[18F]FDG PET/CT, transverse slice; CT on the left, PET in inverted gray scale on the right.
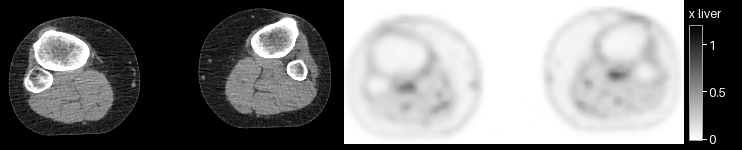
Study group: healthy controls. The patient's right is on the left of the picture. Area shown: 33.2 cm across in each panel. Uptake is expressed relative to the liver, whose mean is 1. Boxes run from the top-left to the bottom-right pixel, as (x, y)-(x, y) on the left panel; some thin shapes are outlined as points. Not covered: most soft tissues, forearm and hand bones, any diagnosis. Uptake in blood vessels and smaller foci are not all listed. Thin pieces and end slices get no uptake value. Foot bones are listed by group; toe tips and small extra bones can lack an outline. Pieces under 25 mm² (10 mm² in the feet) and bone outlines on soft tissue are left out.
The slice passes through the lower legs.
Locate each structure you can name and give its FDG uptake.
Outlined structures:
- Left fibula: (287, 60)-(307, 80); mean uptake 0.1 times the liver's
- Right fibula: (25, 69)-(52, 92); mean uptake 0.1 times the liver's
- Left tibia: (251, 18)-(298, 58); mean uptake 0.1 times the liver's
- Right tibia: (33, 30)-(89, 71); mean uptake 0.1 times the liver's